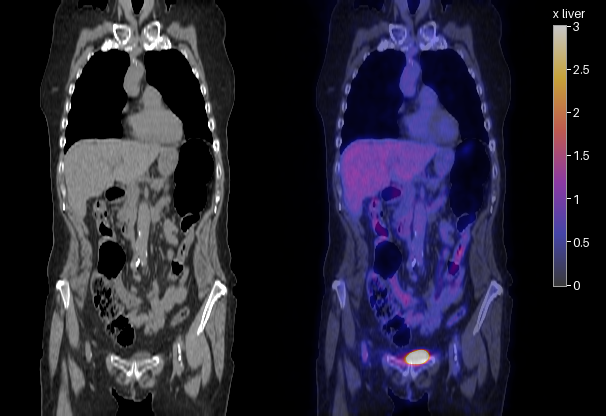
18F-FDG PET/CT, coronal reformat; left: CT; right: fused PET/CT.
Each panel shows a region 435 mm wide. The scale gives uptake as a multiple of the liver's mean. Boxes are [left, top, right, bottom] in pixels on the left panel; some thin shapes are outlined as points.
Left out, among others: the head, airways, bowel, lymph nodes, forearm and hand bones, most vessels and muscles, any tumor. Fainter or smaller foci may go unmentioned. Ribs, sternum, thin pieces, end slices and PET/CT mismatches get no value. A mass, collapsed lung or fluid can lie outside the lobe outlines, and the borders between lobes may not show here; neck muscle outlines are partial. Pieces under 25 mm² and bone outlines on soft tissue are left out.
The plane lies in the front part of the trunk.
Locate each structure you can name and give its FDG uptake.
Bladder, [133, 353, 149, 362], peak above the display maximum of 3 x liver. Liver [65, 141, 166, 218]: here 1.0 times the whole liver's mean. Lower lobe of the left lung at [191, 116, 211, 140]. Lower lobe of the right lung: [65, 144, 67, 149]. Middle lobe of the right lung, [67, 100, 124, 146], about 0.2 x liver. The upper lobe of the left lung is at [144, 50, 204, 137], about 0.2 x liver. The upper lobe of the right lung is at [72, 50, 128, 102], about 0.2 x liver. Pancreas [118, 185, 138, 221] and [151, 178, 163, 190]: about 0.6 x liver. Stomach with its contents [158, 147, 178, 180]: about 0.6 x liver. Left lobe of the thyroid at [140, 0, 149, 18]. Right lobe of the thyroid: [125, 0, 132, 18]. Heart muscle at outline 158,109 171,109 171,112 176,113 181,119 183,130 181,140 178,143 165,143 164,140 158,137 153,124 153,119. Right atrium at [121, 106, 127, 115]. Left ventricle, [159, 113, 179, 140], about 0.6 x liver. Right ventricle [129, 97, 164, 143]: about 0.6 x liver. The aorta is at [136, 203, 150, 255] and [124, 63, 143, 96], about 0.7 x liver. Left external iliac or femoral artery at [177, 338, 183, 371]. Left common iliac artery at [141, 256, 146, 265]. Right common iliac artery at [131, 256, 140, 268]. Right femoral artery: [85, 344, 91, 359]. The left external iliac or femoral vein is at [172, 344, 177, 368]. Pulmonary artery: [144, 84, 159, 96]. The left gluteus medius is at [215, 303, 223, 334]. Left gluteus minimus: [207, 307, 217, 337]. Left iliopsoas muscle, [184, 300, 205, 368], about 0.2 x liver. The right iliopsoas muscle is at [67, 307, 79, 349], about 0.3 x liver. The left iliac bone is at outline 215,282 220,282 226,288 226,293 221,293 212,303 208,318 199,334 199,325, about 0.4 x liver. Left pubis, [134, 357, 158, 377], about 1.0 x liver. Right iliac bone, [56, 282, 69, 309], about 0.5 x liver. Right pubis [111, 357, 132, 374]: about 0.8 x liver. Left clavicle, [144, 22, 159, 40], about 0.5 x liver. Right clavicle, [113, 25, 130, 43], about 0.5 x liver. Sternum: [144, 41, 151, 49]. The right ribs are at [88, 53, 92, 58] and [77, 72, 80, 77] and [70, 84, 73, 93] and [66, 103, 70, 112] and [62, 119, 66, 127] and [60, 138, 64, 146] and [59, 163, 62, 171]. The left ribs are at [183, 53, 186, 58] and [192, 69, 198, 77] and [201, 88, 204, 93] and [205, 103, 209, 112] and [208, 122, 213, 130] and [213, 141, 218, 152] and [217, 166, 220, 177].